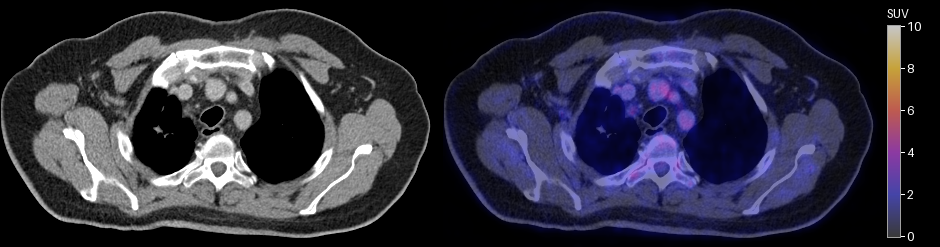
[18F]FDG PET/CT, transverse slice; CT on the left, PET fused with CT on the right.
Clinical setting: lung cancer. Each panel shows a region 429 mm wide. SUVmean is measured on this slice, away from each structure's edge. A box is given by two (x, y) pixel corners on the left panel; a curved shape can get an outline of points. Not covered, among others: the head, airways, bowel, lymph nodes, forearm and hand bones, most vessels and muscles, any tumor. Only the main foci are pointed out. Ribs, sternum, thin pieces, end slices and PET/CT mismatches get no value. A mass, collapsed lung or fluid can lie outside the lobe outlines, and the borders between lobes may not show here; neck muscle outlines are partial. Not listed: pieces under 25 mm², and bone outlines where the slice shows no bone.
Thoracic level.
Outlined structures:
- Lower lobe of the left lung: (251, 166)-(293, 182)
- Upper lobe of the left lung: (241, 72)-(322, 176); mean SUV 0.7
- Upper lobe of the right lung: (134, 89)-(196, 173); mean SUV 1.0
- Left paraspinal muscles: (221, 183)-(253, 207); mean SUV 1.2
- Right paraspinal muscles: (181, 180)-(213, 204); mean SUV 1.1
- Left scapula: outline (366, 144) (371, 146) (371, 150) (355, 158) (353, 168) (348, 175) (323, 194) (315, 211) (301, 212) (331, 183) (348, 171) (356, 149)
- Right scapula: outline (67, 128) (82, 133) (88, 160) (105, 177) (120, 182) (135, 196) (135, 208) (116, 183) (102, 182) (93, 200) (82, 195) (82, 191) (91, 187) (92, 178) (79, 147) (65, 136); mean SUV 1.2
- Sternum: (189, 46)-(253, 68)
- Vertebrae (parts of two levels): (201, 135)-(231, 154) and (183, 157)-(251, 188); mean SUV 2.3
- Right ribs: (152, 54)-(174, 87) and (118, 132)-(131, 161) and outline (198, 152) (201, 155) (200, 163) (187, 172) (180, 182) (155, 184) (154, 180) (157, 178) (173, 174) (194, 162)
- Left ribs: (264, 54)-(273, 67) and (301, 77)-(323, 113) and (308, 149)-(331, 179) and (236, 154)-(248, 170)